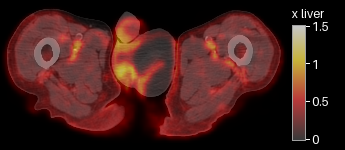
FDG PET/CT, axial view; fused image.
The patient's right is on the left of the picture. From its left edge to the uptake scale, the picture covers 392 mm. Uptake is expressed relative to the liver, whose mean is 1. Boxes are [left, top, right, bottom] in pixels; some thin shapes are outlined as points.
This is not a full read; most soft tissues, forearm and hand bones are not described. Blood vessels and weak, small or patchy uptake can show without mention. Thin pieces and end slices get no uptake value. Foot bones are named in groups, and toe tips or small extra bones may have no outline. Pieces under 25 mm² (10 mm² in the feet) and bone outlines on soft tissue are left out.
Thighs.
Structures:
- Left gluteus maximus: outline 233,80 237,81 237,85 225,101 204,114 200,115 195,112 199,103 217,94; mean uptake 0.3 times the liver's
- Right gluteus maximus: [48, 82, 87, 113]; mean uptake 0.3 times the liver's
- Left femur: [228, 34, 252, 65]; mean uptake 0.2 times the liver's
- Right femur: [34, 37, 59, 68]; mean uptake 0.2 times the liver's